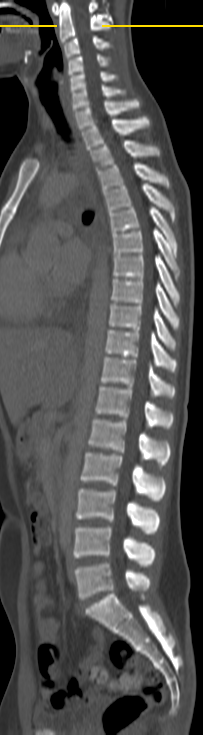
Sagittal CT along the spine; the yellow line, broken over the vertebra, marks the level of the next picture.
The slice is at C2.
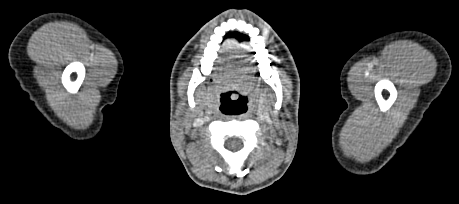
Axial CT, soft-tissue window.
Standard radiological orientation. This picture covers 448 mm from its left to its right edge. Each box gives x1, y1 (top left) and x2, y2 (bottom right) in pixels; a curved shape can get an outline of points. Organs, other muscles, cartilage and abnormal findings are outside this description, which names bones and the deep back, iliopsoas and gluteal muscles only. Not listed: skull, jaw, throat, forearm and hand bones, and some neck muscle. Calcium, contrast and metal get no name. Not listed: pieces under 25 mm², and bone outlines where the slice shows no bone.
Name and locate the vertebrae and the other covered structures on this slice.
[{"structure": "C2", "location": "x1=210 y1=120 x2=256 y2=172"}, {"structure": "left humerus", "location": "x1=375 y1=79 x2=396 y2=111"}, {"structure": "right humerus", "location": "x1=62 y1=61 x2=84 y2=93"}]